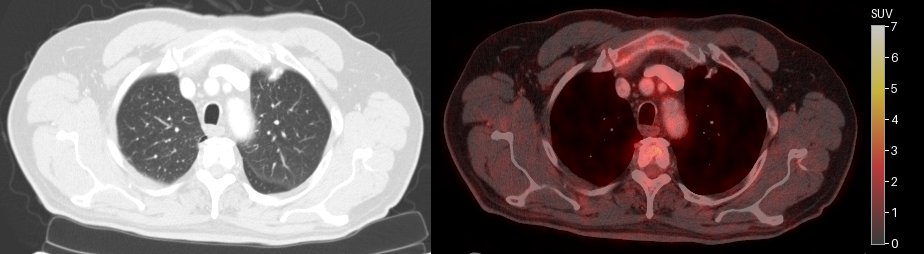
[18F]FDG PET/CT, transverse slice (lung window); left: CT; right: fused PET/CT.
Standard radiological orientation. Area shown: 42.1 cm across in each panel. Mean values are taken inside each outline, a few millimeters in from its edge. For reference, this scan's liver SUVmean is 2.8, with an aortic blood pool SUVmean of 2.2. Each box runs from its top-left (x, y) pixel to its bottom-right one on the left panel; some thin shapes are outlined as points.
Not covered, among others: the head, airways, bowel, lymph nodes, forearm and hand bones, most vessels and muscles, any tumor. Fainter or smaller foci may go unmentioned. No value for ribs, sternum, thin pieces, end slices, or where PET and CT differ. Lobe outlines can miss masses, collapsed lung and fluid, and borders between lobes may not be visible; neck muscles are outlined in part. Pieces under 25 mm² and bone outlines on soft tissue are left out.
Chest.
| Structure | Location | Uptake |
|---|---|---|
| left lower lobe | (245, 171) to (292, 193) | - |
| left upper lobe | (237, 69) to (330, 188) | SUVmean about 0.5, well below the liver |
| right upper lobe | (116, 74) to (205, 183) | SUVmean about 0.5, well below the liver |
| aorta | (230, 111) to (249, 134) | - |
| left deep back muscles | (222, 187) to (250, 214) | SUVmean about 0.8 |
| right deep back muscles | (177, 184) to (209, 213) | SUVmean about 0.9 |
| left scapula | outline (357, 149) (370, 149) (371, 153) (355, 161) (353, 178) (337, 188) (324, 203) (330, 214) (346, 216) (345, 222) (326, 221) (315, 211) (294, 211) (281, 219) (287, 211) (316, 205) (345, 181) (352, 173) (353, 153) | - |
| right scapula | outline (60, 131) (77, 134) (79, 158) (102, 184) (120, 187) (144, 206) (140, 208) (121, 191) (111, 187) (94, 193) (86, 205) (73, 202) (72, 197) (85, 195) (94, 186) (94, 180) (77, 161) (73, 142) (57, 137) | - |
| sternum | (173, 31) to (255, 65) | - |
| vertebra | (203, 137) to (233, 168) and outline (200, 171) (207, 172) (216, 180) (225, 175) (235, 177) (219, 194) (215, 217) (211, 214) (213, 197) (210, 189) (197, 177) | SUVmean about 2.3 |
| right ribs | (157, 57) to (175, 71) and (116, 64) to (147, 103) and (108, 141) to (122, 166) and (151, 186) to (173, 194) | - |
| left ribs | (255, 50) to (270, 63) and (277, 50) to (313, 83) and (271, 68) to (277, 76) and (331, 109) to (341, 134) and outline (330, 151) (329, 162) (321, 176) (309, 190) (295, 199) (276, 205) (264, 203) (251, 198) (245, 187) (247, 185) (262, 195) (279, 199) (295, 197) (310, 186) (314, 172) | - |